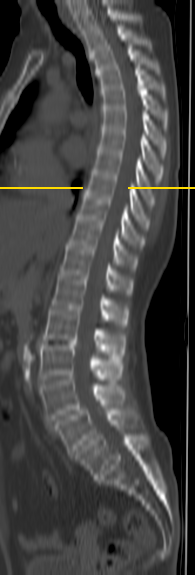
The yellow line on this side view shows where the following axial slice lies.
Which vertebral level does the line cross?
The slice is at T9.
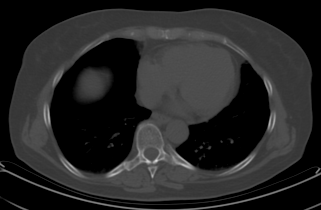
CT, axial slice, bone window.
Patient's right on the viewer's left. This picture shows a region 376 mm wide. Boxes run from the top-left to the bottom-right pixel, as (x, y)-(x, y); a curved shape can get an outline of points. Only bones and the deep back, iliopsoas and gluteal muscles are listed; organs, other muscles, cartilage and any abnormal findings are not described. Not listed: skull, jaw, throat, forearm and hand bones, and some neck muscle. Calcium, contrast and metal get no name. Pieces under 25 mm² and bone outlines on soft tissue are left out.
Structures:
Part of T8: (148, 166)-(156, 176)
T9 vertebra: (127, 124)-(174, 170)
Left 5th rib: (224, 40)-(247, 58)
Left 6th rib: (264, 77)-(271, 95)
Left 7th rib: (267, 112)-(275, 132)
Left 8th rib: (218, 154)-(254, 176)
Left 9th rib: (166, 145)-(193, 169)
Right 5th rib: (81, 37)-(104, 53)
Right 6th rib: (52, 69)-(62, 87)
Right 7th rib: (44, 104)-(50, 128)
Right 8th rib: (60, 157)-(85, 178)
Right 9th rib: (107, 157)-(133, 177)
Sternum: (157, 30)-(173, 37)
Left deep back muscles: (156, 165)-(190, 182)
Right deep back muscles: (119, 167)-(148, 186)